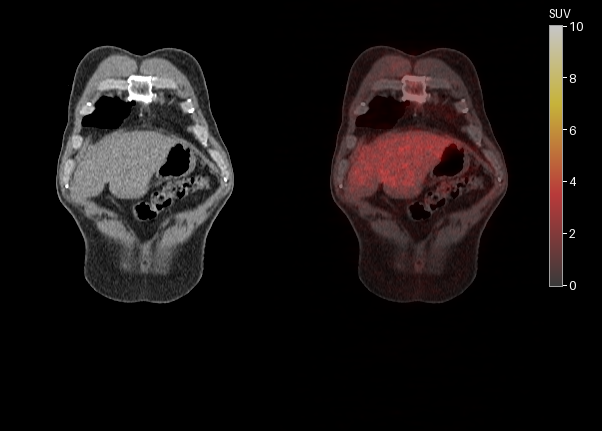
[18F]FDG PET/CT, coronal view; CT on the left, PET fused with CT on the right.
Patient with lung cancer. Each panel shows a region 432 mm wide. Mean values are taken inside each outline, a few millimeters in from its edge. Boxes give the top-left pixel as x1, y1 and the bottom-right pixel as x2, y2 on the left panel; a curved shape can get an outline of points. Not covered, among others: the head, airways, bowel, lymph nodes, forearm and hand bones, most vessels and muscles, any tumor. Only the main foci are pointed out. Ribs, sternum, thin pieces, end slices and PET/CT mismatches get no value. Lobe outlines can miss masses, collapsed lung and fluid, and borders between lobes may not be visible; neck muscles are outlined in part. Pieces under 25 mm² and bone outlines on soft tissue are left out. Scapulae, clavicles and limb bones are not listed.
The plane lies in the front part of the trunk.
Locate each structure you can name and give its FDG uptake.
[{"structure": "liver", "location": "x1=72 y1=131 x2=177 y2=198", "uptake": "mean SUV 2.2"}, {"structure": "middle lobe of the right lung", "location": "x1=82 y1=97 x2=129 y2=128", "uptake": "mean SUV 0.4"}, {"structure": "stomach with its contents", "location": "x1=155 y1=142 x2=195 y2=181", "uptake": "mean SUV 0.6"}, {"structure": "sternum", "location": "x1=127 y1=75 x2=151 y2=102"}]